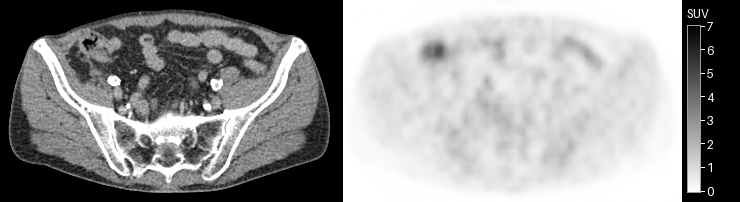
FDG PET/CT, transverse slice; CT on the left, PET in inverted gray scale on the right.
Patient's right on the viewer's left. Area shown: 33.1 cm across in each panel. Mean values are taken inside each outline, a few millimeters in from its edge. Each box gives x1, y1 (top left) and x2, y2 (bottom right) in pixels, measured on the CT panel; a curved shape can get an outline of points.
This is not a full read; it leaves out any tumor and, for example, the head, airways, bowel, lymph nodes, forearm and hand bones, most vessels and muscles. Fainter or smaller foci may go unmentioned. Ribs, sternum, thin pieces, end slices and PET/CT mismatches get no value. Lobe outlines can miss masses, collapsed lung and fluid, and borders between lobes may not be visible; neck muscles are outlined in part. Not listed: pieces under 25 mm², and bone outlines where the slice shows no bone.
Pelvic level.
Outlined structures:
- Left iliac artery: x1=211 y1=79 x2=221 y2=89
- Right iliac artery: x1=108 y1=76 x2=118 y2=84
- Left iliac vein: x1=211 y1=96 x2=221 y2=108
- Right iliac vein: x1=113 y1=85 x2=121 y2=98
- Left deep back muscles: x1=174 y1=172 x2=196 y2=185
- Right deep back muscles: x1=139 y1=172 x2=163 y2=186; SUVmean 0.8
- Left gluteus maximus: outline 291,133 298,133 303,138 297,149 236,177 225,177 241,156; SUVmean 0.7
- Right gluteus maximus: outline 33,132 49,133 83,147 106,162 116,178 105,177 75,161 37,148 31,141; SUVmean 0.6
- Left gluteus medius: outline 305,65 309,65 315,76 315,98 309,117 237,152 248,129 293,95; SUVmean 0.8
- Right gluteus medius: outline 27,67 35,70 46,97 89,130 95,139 93,148 69,135 37,128 31,123 22,95 22,75; SUVmean 0.8
- Left gluteus minimus: outline 298,59 300,71 292,91 283,103 264,111 284,88 288,73
- Right gluteus minimus: outline 36,58 46,65 56,91 78,114 62,108 48,97 37,71; SUVmean 0.8
- Left iliopsoas: x1=221 y1=49 x2=284 y2=108; SUVmean 0.9
- Right iliopsoas: x1=60 y1=59 x2=110 y2=104; SUVmean 0.9
- Left ilium: outline 294,38 303,41 305,50 291,63 287,82 279,96 250,121 234,147 227,168 214,179 205,179 205,173 225,137 228,112 248,106 269,90; SUVmean 1.3
- Right ilium: outline 40,38 55,55 71,90 88,103 107,109 105,117 113,145 122,155 125,174 119,174 109,166 85,117 57,90 48,64 33,47; SUVmean 1.1
- Sacrum: x1=108 y1=112 x2=228 y2=182; SUVmean 1.1
Further areas of uptake in the abdomen or pelvis: x1=91 y1=46 x2=99 y2=56; peak SUV 4.8 in this picture.